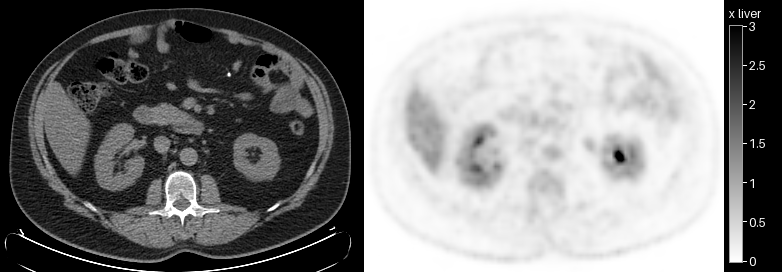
FDG PET/CT, axial slice; CT on the left, PET in inverted gray scale on the right.
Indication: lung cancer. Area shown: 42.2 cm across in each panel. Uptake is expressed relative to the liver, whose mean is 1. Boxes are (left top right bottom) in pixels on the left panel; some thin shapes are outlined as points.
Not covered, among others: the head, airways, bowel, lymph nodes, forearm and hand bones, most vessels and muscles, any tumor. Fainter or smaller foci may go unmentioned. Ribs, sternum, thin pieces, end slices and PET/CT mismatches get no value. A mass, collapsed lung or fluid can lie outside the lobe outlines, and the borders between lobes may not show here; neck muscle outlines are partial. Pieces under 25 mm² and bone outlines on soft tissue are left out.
Abdominal level.
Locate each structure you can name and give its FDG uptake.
Structures:
Left kidney: (234 132 280 179); about 1.0 x liver
Right kidney: (94 123 144 190); about 1.3 x liver
Liver: (36 81 90 175); mean uptake on this slice 1.0 times the whole liver's mean
Pancreas: (155 103 179 122); about 0.6 x liver
Aorta: (180 148 197 165); about 0.8 x liver
IVC: (154 136 170 152); about 0.6 x liver
Left paraspinal muscles: (188 212 251 243); about 0.2 x liver
Right paraspinal muscles: (114 217 179 245); about 0.2 x liver
Left psoas muscle: (200 176 218 203); about 0.2 x liver
Right psoas muscle: (148 180 160 205); about 0.2 x liver
Vertebra: outline 176,172 187,173 192,178 195,201 199,206 217,209 217,212 206,212 201,216 187,213 182,223 180,216 175,213 167,217 149,213 162,210 166,206 166,183 169,176; about 0.7 x liver
Right rib: (85 203 95 211)
Left rib: (268 204 278 211)
Increased uptake in or close to the left kidney lies at (250 150 260 162); peak above the display maximum of 3 x liver. On PET there is increased uptake at (112 138 117 143), in or next to the right kidney (up to 2.4 x liver).